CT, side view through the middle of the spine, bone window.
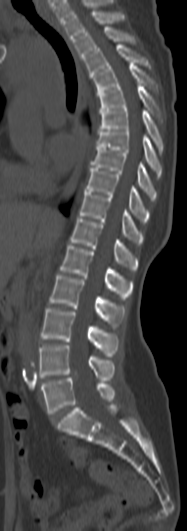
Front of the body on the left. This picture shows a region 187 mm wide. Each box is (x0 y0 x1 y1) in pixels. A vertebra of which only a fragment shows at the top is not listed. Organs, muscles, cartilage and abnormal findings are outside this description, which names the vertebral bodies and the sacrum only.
Vertebral levels from the top down:
- T1: (54 3 70 18)
- T2: (65 19 82 35)
- T3: (75 36 94 53)
- T4: (86 52 106 72)
- T5: (95 70 116 90)
- T6: (100 90 124 110)
- T7: (103 111 127 128)
- T8: (98 132 128 149)
- T9: (95 150 124 170)
- T10: (89 169 118 194)
- T11: (81 195 109 218)
- T12: (71 219 102 245)
- L1: (62 246 91 274)
- L2: (51 276 82 304)
- L3: (42 309 72 338)
- L4: (39 345 69 374)
- L5: (42 378 74 411)
- Sacrum and coccyx: (57 402 174 521)